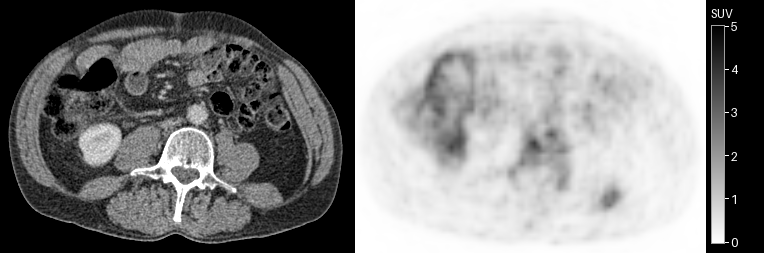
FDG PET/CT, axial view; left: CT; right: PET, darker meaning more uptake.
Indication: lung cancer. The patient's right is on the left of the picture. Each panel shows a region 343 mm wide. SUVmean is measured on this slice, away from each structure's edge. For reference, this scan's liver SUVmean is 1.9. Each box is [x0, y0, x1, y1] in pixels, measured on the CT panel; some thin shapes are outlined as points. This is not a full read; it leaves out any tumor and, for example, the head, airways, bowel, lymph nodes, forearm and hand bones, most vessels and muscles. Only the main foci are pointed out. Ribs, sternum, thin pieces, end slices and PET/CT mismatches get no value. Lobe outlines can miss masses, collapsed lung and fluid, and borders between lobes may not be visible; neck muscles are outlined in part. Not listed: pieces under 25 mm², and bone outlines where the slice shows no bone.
Abdomen.
Structures:
Right kidney: [79, 123, 121, 165]; SUVmean 2.6, above the liver
Aorta: [187, 105, 207, 124]; SUVmean 1.6, below the liver
Left deep back muscles: [187, 194, 247, 233]; SUVmean 0.5
Right deep back muscles: [110, 182, 173, 231]; SUVmean 0.5
Left psoas: [217, 131, 256, 181]; SUVmean 0.5
Right psoas: [116, 126, 159, 168]; SUVmean 0.6
Vertebra: outline 185,128 198,129 209,138 213,174 235,191 219,185 213,188 194,185 184,194 179,221 174,221 177,202 174,183 164,182 161,177 131,172 155,166 170,135; SUVmean 2.1